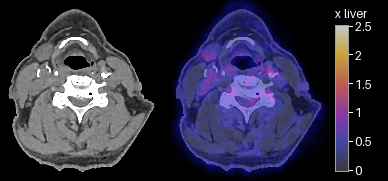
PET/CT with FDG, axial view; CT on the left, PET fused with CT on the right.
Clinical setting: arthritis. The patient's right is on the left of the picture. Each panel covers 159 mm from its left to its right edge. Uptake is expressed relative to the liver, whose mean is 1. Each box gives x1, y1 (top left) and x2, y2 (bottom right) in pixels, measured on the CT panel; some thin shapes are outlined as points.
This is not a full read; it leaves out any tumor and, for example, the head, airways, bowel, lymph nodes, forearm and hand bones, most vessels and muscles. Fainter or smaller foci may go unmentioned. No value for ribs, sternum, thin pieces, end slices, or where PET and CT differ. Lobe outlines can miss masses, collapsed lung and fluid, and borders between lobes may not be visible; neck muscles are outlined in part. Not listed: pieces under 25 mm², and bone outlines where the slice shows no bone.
Middle of the neck.
Structures:
- Cervical vertebrae (parts of two levels): x1=70 y1=75 x2=90 y2=84 and outline 68,77 75,89 86,89 91,80 98,85 104,82 97,91 99,94 106,92 107,104 88,108 79,122 72,108 53,104 55,92 65,90; mean uptake 0.6 times the liver's